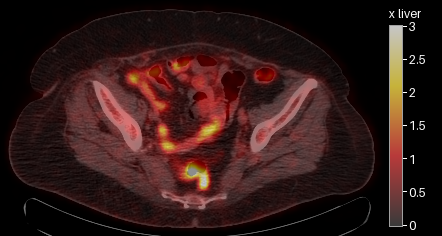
[18F]FDG PET/CT, axial view; fused image.
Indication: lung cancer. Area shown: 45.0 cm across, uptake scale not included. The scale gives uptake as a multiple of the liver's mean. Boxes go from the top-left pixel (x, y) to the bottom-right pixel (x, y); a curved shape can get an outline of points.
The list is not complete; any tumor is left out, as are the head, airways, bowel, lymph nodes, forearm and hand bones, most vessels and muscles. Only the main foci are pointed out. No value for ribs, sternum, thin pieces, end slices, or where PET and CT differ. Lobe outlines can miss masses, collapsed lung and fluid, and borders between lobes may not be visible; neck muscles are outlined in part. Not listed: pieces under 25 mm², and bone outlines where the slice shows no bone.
Pelvis.
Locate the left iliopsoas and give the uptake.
Outline (295, 81) (300, 81) (301, 86) (278, 112) (258, 123) (249, 118) (248, 111) (251, 108) (268, 102) (285, 86); mean uptake 0.3 times the liver's.
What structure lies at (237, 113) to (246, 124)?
Left external iliac vein.
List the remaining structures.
Left gluteus minimus: outline (311, 90) (317, 92) (317, 97) (301, 118) (285, 132) (276, 135) (276, 132) (292, 118)
Right external iliac artery: (146, 109) to (151, 116)
Left gluteus maximus: outline (314, 148) (318, 149) (319, 156) (310, 170) (272, 180) (244, 198) (233, 197) (236, 187) (256, 170); mean uptake 0.3 times the liver's
Right gluteus minimus: outline (85, 87) (93, 92) (98, 104) (119, 131) (120, 137) (111, 133) (99, 120) (86, 96)
Right iliopsoas: outline (99, 75) (114, 81) (143, 103) (144, 114) (139, 121) (132, 118) (98, 81); mean uptake 0.4 times the liver's
Right iliac vein: (150, 111) to (157, 120)
Left ilium: outline (308, 79) (313, 79) (316, 84) (306, 94) (294, 115) (270, 136) (261, 149) (253, 151) (251, 138) (256, 126) (278, 114); mean uptake 0.6 times the liver's
Right gluteus medius: outline (77, 91) (83, 95) (98, 126) (126, 152) (126, 156) (119, 156) (71, 130) (67, 106) (70, 97); mean uptake 0.4 times the liver's
Right ilium: outline (93, 81) (103, 85) (138, 125) (138, 150) (130, 147) (119, 128) (104, 112); mean uptake 0.8 times the liver's
Sacrum: outline (162, 191) (178, 197) (193, 195) (212, 198) (223, 193) (225, 197) (213, 199) (203, 208) (191, 203) (185, 207) (178, 200) (164, 197)
Left gluteus medius: (265, 97) to (327, 158); mean uptake 0.3 times the liver's
Left external iliac artery: (239, 108) to (244, 113)
Right gluteus maximus: outline (73, 136) (94, 146) (114, 161) (141, 173) (155, 186) (161, 199) (158, 202) (149, 201) (82, 163) (70, 147) (69, 140); mean uptake 0.3 times the liver's
There is increased uptake outside the named organs at (204, 126) to (215, 134) (peak uptake 2.4 times the liver's mean). Uptake is also increased at (186, 165) to (207, 187) (peak over 3 x liver, where the scale ends).